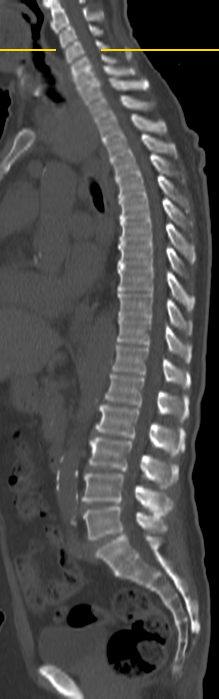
Sagittal CT along the spine; the yellow line, broken over the vertebra, marks the level of the next picture.
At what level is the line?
The line runs through the body of C4.
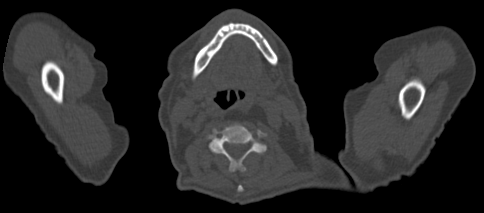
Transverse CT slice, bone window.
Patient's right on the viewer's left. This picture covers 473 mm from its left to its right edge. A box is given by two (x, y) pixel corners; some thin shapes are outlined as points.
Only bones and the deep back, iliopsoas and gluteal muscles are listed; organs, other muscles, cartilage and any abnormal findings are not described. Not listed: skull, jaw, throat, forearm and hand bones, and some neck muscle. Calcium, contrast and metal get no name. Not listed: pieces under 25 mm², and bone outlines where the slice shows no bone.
Labeled structures:
- C4: (208, 126)-(265, 171) and (257, 130)-(267, 137)
- Left humerus: (398, 78)-(425, 120)
- Right humerus: (41, 60)-(64, 105)